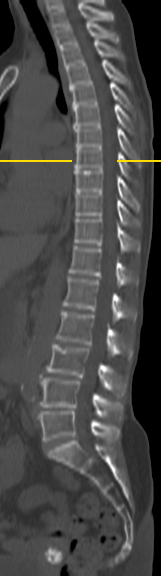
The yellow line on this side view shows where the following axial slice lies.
The line runs through the body of T8.
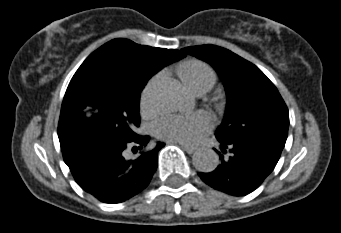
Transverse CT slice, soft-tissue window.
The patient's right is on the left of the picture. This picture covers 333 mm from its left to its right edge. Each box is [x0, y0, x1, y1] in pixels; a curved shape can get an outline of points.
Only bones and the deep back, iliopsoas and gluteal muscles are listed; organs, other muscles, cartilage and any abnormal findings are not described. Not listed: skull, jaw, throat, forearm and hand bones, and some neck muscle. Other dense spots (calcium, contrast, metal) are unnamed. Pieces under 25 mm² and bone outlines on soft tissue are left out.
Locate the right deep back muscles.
At [137, 195, 173, 213].
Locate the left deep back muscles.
At [181, 194, 217, 211].
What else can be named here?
Right scapula: [34, 144, 54, 175]
Right 5th rib: [54, 134, 59, 151]
Left 5th rib: [289, 111, 294, 127]
Left 6th rib: [286, 135, 291, 150]
Right 8th rib: [100, 203, 124, 210]
Left 8th rib: [238, 186, 262, 201]
Right 4th rib: [60, 61, 80, 99]
Left scapula: [281, 148, 306, 177]
Right 7th rib: [71, 182, 82, 196]
Part of T7: [175, 202, 179, 211]
Left 4th rib: [258, 66, 276, 85]
Left 7th rib: [274, 158, 282, 174]
T8 vertebra: [158, 146, 188, 181] and [146, 185, 202, 202]
Right 6th rib: [60, 161, 68, 176]
Sternum: [153, 36, 178, 47]